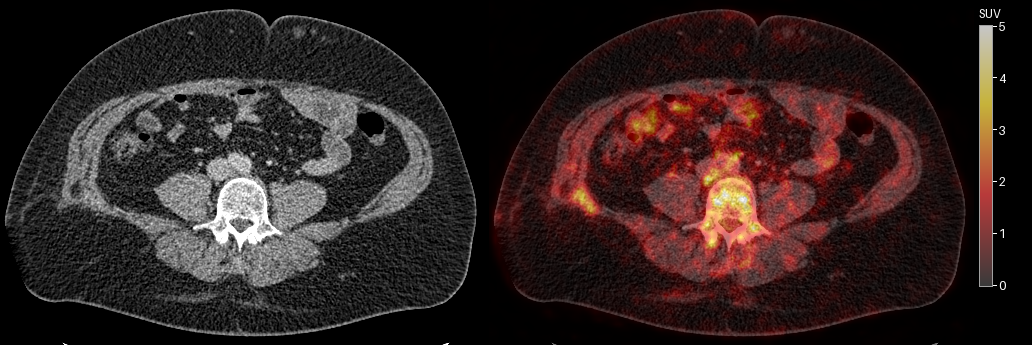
[18F]FDG PET/CT, axial slice; left: CT; right: fused PET/CT.
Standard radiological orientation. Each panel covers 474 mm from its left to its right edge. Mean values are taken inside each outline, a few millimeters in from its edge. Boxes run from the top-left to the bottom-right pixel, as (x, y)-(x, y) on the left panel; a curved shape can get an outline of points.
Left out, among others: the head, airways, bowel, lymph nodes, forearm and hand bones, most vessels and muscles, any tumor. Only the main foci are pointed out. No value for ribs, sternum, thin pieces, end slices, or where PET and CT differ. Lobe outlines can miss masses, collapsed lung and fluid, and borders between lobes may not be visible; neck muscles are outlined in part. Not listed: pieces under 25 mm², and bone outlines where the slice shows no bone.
Abdominal level.
| Structure | Location | Uptake |
|---|---|---|
| left common iliac artery | (241, 158)-(250, 168) | - |
| right common iliac artery | (228, 152)-(240, 165) | - |
| inferior vena cava | (208, 158)-(231, 179) | SUVmean 1.8 |
| left deep back muscles | (246, 235)-(316, 284) | SUVmean 0.9 |
| right deep back muscles | (160, 235)-(233, 279) | SUVmean 0.9 |
| left psoas | (271, 181)-(322, 223) | SUVmean 1.0 |
| right psoas | (160, 174)-(211, 219) | SUVmean 0.8 |
| vertebrae (parts of two levels) | (193, 179)-(280, 248) and (222, 234)-(226, 241) and (249, 236)-(255, 242) | SUVmean 3.2 |